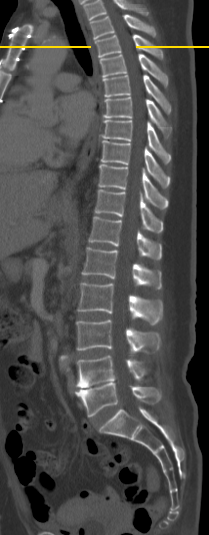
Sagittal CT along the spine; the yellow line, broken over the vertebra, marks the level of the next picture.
Level: T4.
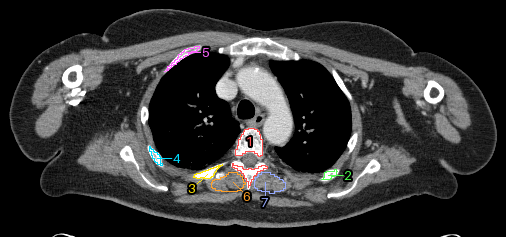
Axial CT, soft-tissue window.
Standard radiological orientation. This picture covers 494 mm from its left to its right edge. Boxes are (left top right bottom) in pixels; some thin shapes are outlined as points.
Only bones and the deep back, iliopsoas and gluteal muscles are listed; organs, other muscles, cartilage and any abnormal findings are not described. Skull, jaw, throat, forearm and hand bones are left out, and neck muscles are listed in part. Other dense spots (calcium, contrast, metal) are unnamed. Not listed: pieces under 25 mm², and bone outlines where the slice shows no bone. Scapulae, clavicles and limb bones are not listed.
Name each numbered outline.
1: T4 vertebra
2: left 4th rib
3: right 5th rib
4: right 4th rib
5: right 2nd rib
6: right deep back muscles
7: left deep back muscles
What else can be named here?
Part of T5: (234 162 242 165)
Left 2nd rib: (334 71 350 98)
Left 3rd rib: (348 134 356 151)
Right 3rd rib: (141 108 148 124)
Sternum: (230 37 287 57)